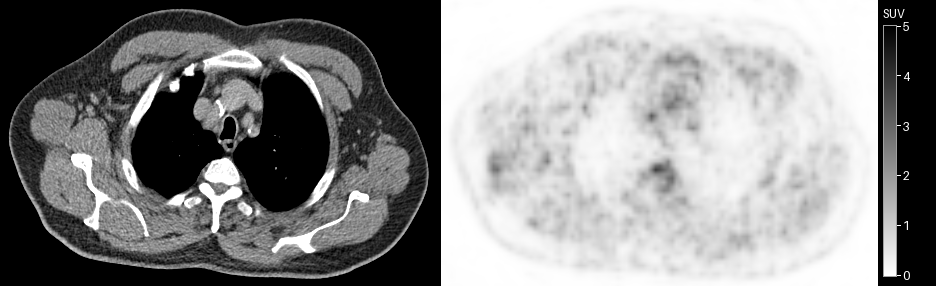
[18F]FDG PET/CT, axial slice; left: CT; right: PET, darker meaning more uptake.
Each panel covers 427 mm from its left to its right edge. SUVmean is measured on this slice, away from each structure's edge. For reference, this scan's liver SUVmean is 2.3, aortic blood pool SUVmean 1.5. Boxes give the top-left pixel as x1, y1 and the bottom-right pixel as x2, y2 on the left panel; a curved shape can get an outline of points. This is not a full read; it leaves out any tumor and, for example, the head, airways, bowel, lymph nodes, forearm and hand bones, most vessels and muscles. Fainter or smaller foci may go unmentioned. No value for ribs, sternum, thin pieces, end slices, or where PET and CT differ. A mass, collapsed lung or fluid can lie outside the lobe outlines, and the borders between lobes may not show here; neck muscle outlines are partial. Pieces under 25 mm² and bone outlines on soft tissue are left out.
Thoracic level.
Structures:
Left lower lobe: x1=250 y1=187 x2=292 y2=209
Left upper lobe: x1=235 y1=76 x2=328 y2=204; SUVmean 0.3, well below the liver
Right upper lobe: x1=133 y1=76 x2=222 y2=195; SUVmean 0.3, well below the liver
Left deep back muscles: x1=222 y1=204 x2=250 y2=232; SUVmean 0.9
Right deep back muscles: x1=181 y1=201 x2=211 y2=229; SUVmean 1.0
Left scapula: outline 355,190 366,194 368,199 353,200 344,217 317,231 310,240 314,250 305,251 294,244 285,244 276,251 272,249 283,237 302,235 340,218 350,194; SUVmean 1.2
Right scapula: outline 75,153 84,153 91,158 91,178 98,189 116,201 126,198 139,211 146,233 133,210 120,203 114,208 105,201 100,205 96,228 85,222 94,210 95,198 87,185 85,172 72,162; SUVmean 1.0
Sternum: x1=206 y1=48 x2=260 y2=69
Vertebrae (parts of two levels): x1=206 y1=157 x2=239 y2=184 and x1=201 y1=184 x2=212 y2=190 and outline 201,187 212,191 215,196 225,194 227,191 230,193 239,191 239,195 223,202 217,216 219,224 215,230 212,230 212,201 and x1=184 y1=197 x2=200 y2=206 and x1=238 y1=202 x2=251 y2=213; SUVmean 2.5
Right ribs: x1=184 y1=67 x2=192 y2=75 and outline 159,76 160,81 148,109 138,119 137,124 132,126 130,119 133,113 150,85 and x1=170 y1=80 x2=179 y2=90 and x1=123 y1=160 x2=138 y2=190 and x1=169 y1=194 x2=186 y2=204
Left ribs: outline 281,57 302,68 308,74 319,94 322,107 309,85 297,73 293,72 and x1=309 y1=170 x2=334 y2=204